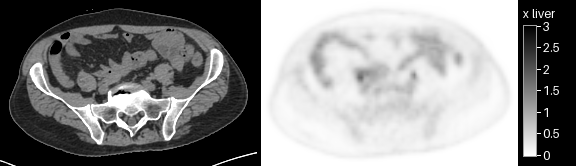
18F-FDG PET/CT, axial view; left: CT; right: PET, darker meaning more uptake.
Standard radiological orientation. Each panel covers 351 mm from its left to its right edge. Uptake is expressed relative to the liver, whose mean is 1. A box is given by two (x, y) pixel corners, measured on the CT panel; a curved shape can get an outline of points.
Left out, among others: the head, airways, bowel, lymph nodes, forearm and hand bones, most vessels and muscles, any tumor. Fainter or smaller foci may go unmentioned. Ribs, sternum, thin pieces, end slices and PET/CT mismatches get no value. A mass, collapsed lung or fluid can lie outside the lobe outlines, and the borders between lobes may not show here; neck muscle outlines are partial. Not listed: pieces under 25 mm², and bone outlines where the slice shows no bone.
Pelvis.
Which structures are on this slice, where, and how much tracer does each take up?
Outlined structures:
- Left iliac artery: (150, 74)-(154, 78)
- Right iliac artery: (99, 77)-(110, 83)
- Left iliac vein: (141, 79)-(155, 90)
- Right iliac vein: (98, 83)-(107, 94)
- Left deep back muscles: (136, 127)-(159, 143); mean uptake 0.2 times the liver's
- Right deep back muscles: (106, 129)-(128, 144); mean uptake 0.2 times the liver's
- Left gluteus maximus: (177, 127)-(189, 134)
- Right gluteus maximus: (77, 133)-(89, 141)
- Left gluteus medius: outline (224, 68) (228, 81) (223, 96) (199, 116) (187, 123) (179, 124) (180, 117) (191, 101) (213, 83); mean uptake 0.2 times the liver's
- Right gluteus medius: outline (29, 86) (36, 88) (42, 95) (74, 114) (85, 125) (86, 130) (44, 115) (34, 108) (28, 94); mean uptake 0.2 times the liver's
- Left iliacus: outline (207, 62) (209, 64) (206, 78) (190, 93) (179, 97) (169, 93) (172, 87) (187, 86) (203, 72); mean uptake 0.2 times the liver's
- Left psoas: (154, 64)-(173, 85); mean uptake 0.2 times the liver's
- Right iliacus: (52, 88)-(88, 105); mean uptake 0.2 times the liver's
- Right psoas: (78, 73)-(96, 90); mean uptake 0.2 times the liver's
- Left ilium: outline (212, 49) (218, 50) (222, 55) (223, 62) (219, 74) (202, 86) (187, 102) (176, 119) (174, 133) (171, 138) (165, 140) (163, 123) (172, 106) (172, 98) (185, 99) (203, 83) (209, 73); mean uptake 0.4 times the liver's
- Right ilium: outline (38, 62) (41, 64) (44, 81) (55, 95) (74, 107) (89, 106) (89, 111) (104, 133) (100, 143) (96, 142) (85, 123) (71, 108) (62, 100) (45, 94) (34, 84) (30, 68); mean uptake 0.4 times the liver's
- Sacrum: (92, 90)-(169, 136); mean uptake 0.5 times the liver's